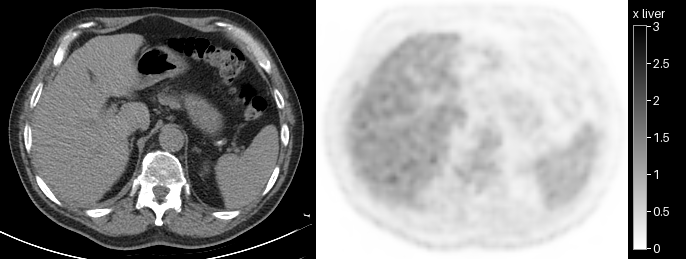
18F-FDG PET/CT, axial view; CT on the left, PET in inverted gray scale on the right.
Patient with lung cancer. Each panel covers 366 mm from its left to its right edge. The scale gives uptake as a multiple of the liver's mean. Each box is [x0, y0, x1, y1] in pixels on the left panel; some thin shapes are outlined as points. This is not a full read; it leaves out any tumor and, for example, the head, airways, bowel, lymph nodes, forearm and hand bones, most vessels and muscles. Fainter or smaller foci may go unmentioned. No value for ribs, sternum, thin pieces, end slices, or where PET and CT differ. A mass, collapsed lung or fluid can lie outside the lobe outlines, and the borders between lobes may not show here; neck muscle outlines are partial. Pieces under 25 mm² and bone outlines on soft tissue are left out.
Abdomen.
Anatomy and uptake:
- Left adrenal gland: [193, 147, 200, 151]
- Right adrenal gland: [129, 143, 132, 151]
- Liver: [33, 34, 150, 203]; here 1.0 times the whole liver's mean
- Pancreas: [158, 93, 177, 103]
- Spleen: [215, 125, 278, 208]; mean uptake 0.8 times the liver's
- Stomach: [135, 47, 186, 88] and [185, 94, 221, 134]; mean uptake 0.4 times the liver's
- Aorta: [158, 125, 183, 151]; mean uptake 0.8 times the liver's
- Inferior vena cava: [124, 122, 138, 134]
- Portal and splenic vein: [106, 104, 115, 115] and [233, 145, 239, 152]
- Left deep back muscles: [165, 208, 218, 234]; mean uptake 0.4 times the liver's
- Right deep back muscles: [98, 204, 152, 233]; mean uptake 0.4 times the liver's
- Vertebrae (parts of two levels): [136, 152, 184, 211] and outline 147,199 158,205 170,201 175,206 164,210 160,217 161,224 158,225 155,222 156,214 153,209 142,204; mean uptake 0.8 times the liver's
- Right ribs: [30, 84, 41, 105] and [24, 126, 30, 149] and [36, 177, 58, 203] and [86, 209, 109, 216]
- Left ribs: [275, 90, 283, 107] and [281, 125, 288, 144] and [265, 168, 278, 193] and [214, 211, 238, 218]